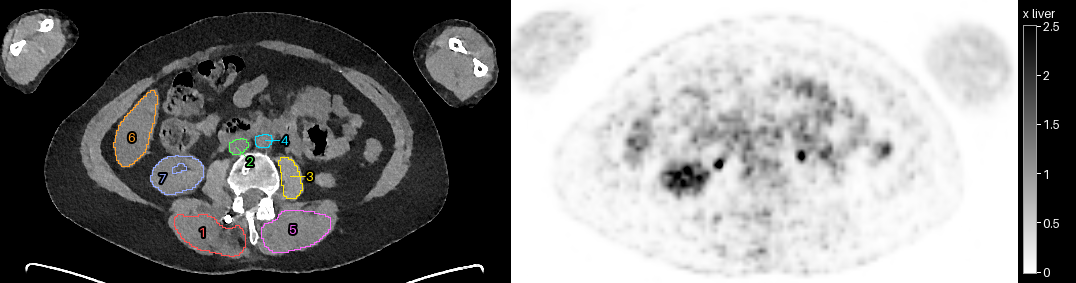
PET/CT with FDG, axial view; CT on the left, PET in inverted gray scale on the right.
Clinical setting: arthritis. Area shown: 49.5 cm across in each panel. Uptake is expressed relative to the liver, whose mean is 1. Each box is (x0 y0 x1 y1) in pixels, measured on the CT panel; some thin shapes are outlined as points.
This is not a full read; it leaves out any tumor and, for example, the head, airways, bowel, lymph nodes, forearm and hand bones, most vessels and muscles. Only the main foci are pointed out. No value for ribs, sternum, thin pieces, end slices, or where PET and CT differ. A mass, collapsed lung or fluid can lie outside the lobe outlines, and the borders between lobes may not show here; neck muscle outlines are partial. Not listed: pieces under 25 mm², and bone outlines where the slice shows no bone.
Abdominal level.
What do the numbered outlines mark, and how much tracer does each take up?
1: right deep back muscles, mean uptake 0.2 times the liver's
2: inferior vena cava, mean uptake 1.3 times the liver's
3: left psoas, mean uptake 0.2 times the liver's
4: aorta
5: left deep back muscles, mean uptake 0.2 times the liver's
6: liver, here 0.8 times the whole liver's mean
7: right kidney, mean uptake 1.7 times the liver's
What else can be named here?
Left kidney: (319 175 331 184)
Right psoas: (204 160 227 199); mean uptake 0.2 times the liver's
Vertebrae (parts of two levels): (228 153 279 218) and (232 197 243 212) and (257 205 270 219) and (246 211 257 244); mean uptake 0.8 times the liver's
Increased uptake in or close to the right kidney lies at (157 166 191 187) and (204 159 211 168); brightest of these: peak over 2.5 x liver, where the scale ends.
Further areas of uptake in the abdomen or pelvis: (287 151 293 160); peak over 2.5 x liver, where the scale ends.